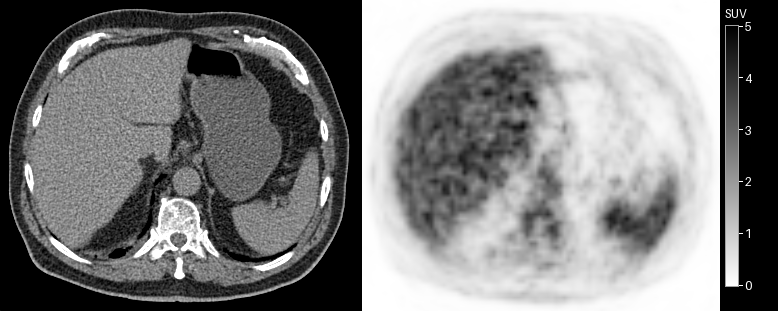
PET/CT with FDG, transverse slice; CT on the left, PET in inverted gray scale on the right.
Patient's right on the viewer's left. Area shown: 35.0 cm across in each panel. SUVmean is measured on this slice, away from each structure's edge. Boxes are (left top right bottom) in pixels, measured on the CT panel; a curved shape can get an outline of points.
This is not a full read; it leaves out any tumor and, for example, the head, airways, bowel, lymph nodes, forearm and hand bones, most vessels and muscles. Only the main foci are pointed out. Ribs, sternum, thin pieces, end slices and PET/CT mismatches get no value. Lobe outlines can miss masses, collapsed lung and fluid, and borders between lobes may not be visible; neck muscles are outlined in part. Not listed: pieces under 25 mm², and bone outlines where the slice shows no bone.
The slice passes through the abdomen.
Liver (31 38 190 246): SUVmean 3.2. Left lower lobe: (234 255 246 260). Right lower lobe at (111 250 124 257). Spleen, (231 152 318 254), SUVmean 3.0, similar to the liver. The stomach is at (185 42 281 200), SUVmean 0.7, well below the liver. Aorta (171 167 200 195): SUVmean 2.8, similar to the liver. Inferior vena cava: (139 147 153 157). Portal and splenic vein at (271 196 277 205). Left deep back muscles (184 256 243 282): SUVmean 0.9. Right deep back muscles, (111 256 173 278), SUVmean 1.0. Vertebrae (parts of two levels), (150 198 206 258) and (174 258 183 277), SUVmean 2.8. Right ribs: (59 61 66 69) and (33 106 41 125) and (25 162 32 189) and (134 230 157 257) and (50 236 87 262). The left ribs are at (296 67 306 81) and (321 119 327 138) and (322 176 329 205) and (200 232 218 255) and (256 252 294 269).